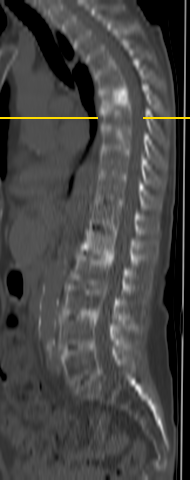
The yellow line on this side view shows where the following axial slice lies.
The line crosses the T8 vertebral body.
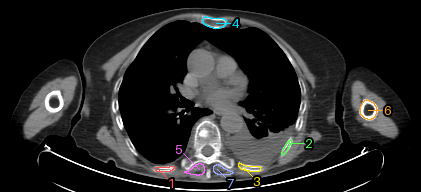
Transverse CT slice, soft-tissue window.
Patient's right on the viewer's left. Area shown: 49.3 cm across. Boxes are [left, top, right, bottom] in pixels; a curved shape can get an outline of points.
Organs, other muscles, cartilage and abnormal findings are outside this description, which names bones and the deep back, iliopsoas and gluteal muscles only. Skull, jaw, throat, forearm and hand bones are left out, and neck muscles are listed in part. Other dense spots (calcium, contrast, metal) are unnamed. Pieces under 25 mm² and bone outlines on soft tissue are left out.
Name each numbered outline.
1: right 8th rib
2: left 7th rib
3: left 8th rib
4: sternum
5: right deep back muscles
6: left humerus
7: left deep back muscles
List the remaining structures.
Part of T7: [207, 171, 209, 177]
T8 vertebra: [184, 121, 232, 168]
Left 3rd rib: [282, 48, 294, 65]
Left 4th rib: [299, 81, 305, 94]
Left 5th rib: [300, 103, 305, 113]
Left 6th rib: [296, 118, 301, 130]
Right 3rd rib: [133, 38, 148, 58]
Right 4th rib: [114, 79, 121, 92]
Right 5th rib: [113, 100, 117, 112]
Right 6th rib: [117, 117, 122, 129]
Right 7th rib: [126, 139, 136, 155]
Right humerus: [45, 90, 63, 112]